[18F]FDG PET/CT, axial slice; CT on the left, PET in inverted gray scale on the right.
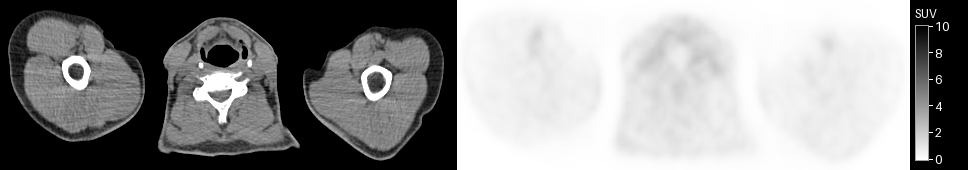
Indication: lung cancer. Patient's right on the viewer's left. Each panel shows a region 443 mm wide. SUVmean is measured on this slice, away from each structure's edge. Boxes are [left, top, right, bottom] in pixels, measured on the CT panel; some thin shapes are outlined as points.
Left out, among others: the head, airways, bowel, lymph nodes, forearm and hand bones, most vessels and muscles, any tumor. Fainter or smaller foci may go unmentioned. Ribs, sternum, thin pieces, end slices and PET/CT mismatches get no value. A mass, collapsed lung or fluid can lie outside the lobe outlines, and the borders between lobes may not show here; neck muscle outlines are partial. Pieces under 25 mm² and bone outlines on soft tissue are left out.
Middle of the neck.
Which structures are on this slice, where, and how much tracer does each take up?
The left humerus is at [362, 65, 391, 99], mean SUV 0.8. The right humerus is at [62, 55, 89, 89], mean SUV 0.7. Cervical vertebra [193, 72, 247, 122]: mean SUV 1.3.